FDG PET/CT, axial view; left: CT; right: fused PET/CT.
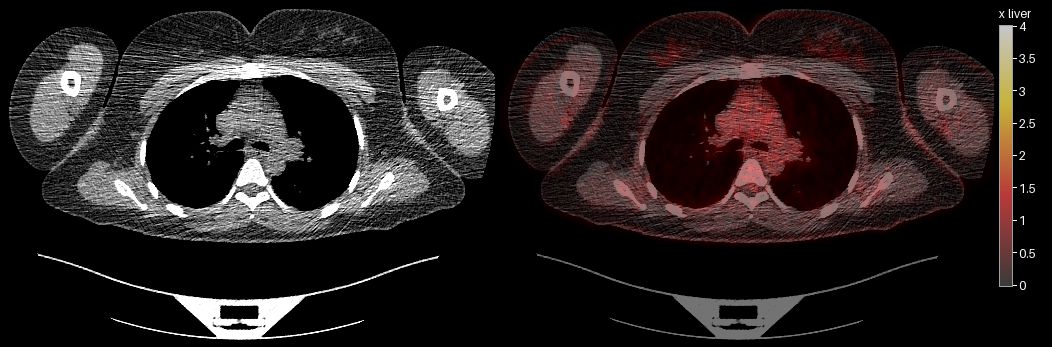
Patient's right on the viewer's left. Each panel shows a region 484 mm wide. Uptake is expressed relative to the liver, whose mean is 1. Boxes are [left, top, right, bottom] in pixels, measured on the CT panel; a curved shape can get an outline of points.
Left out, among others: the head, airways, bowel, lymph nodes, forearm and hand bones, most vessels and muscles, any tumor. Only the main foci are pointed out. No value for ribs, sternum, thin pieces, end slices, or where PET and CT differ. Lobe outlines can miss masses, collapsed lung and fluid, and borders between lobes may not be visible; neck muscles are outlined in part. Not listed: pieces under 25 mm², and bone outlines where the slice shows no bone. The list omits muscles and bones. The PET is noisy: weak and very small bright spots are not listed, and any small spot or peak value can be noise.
Thoracic level.
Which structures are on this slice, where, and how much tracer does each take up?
On this slice:
Lower lobe of the left lung: [271, 170, 338, 209]; about 0.3 x liver
Lower lobe of the right lung: outline 239,158 240,166 223,196 198,208 182,205 223,180
Upper lobe of the left lung: [262, 78, 355, 191]; about 0.2 x liver
Upper lobe of the right lung: [146, 83, 238, 205]; about 0.2 x liver
Aorta: [236, 103, 261, 125] and [262, 154, 284, 176]; about 0.8 x liver
Pulmonary artery: [260, 110, 296, 158]; about 0.8 x liver